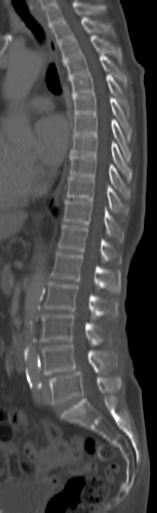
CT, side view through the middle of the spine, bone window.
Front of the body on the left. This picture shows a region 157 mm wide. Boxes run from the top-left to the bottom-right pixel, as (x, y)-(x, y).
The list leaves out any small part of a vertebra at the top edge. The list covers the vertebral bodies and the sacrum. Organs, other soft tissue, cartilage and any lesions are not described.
Vertebral levels from the top down:
- T1: (48, 9)-(61, 23)
- T2: (54, 24)-(70, 39)
- T3: (61, 42)-(78, 57)
- T4: (66, 57)-(87, 74)
- T5: (71, 75)-(93, 92)
- T6: (74, 96)-(96, 113)
- T7: (74, 114)-(97, 134)
- T8: (74, 136)-(97, 155)
- T9: (71, 158)-(96, 176)
- T10: (68, 180)-(94, 197)
- T11: (65, 201)-(91, 222)
- T12: (59, 228)-(87, 250)
- L1: (55, 255)-(82, 278)
- L2: (46, 284)-(76, 308)
- L3: (43, 315)-(73, 339)
- L4: (44, 345)-(73, 373)
- L5: (50, 373)-(82, 401)
- Sacrum and coccyx: (60, 396)-(139, 503)